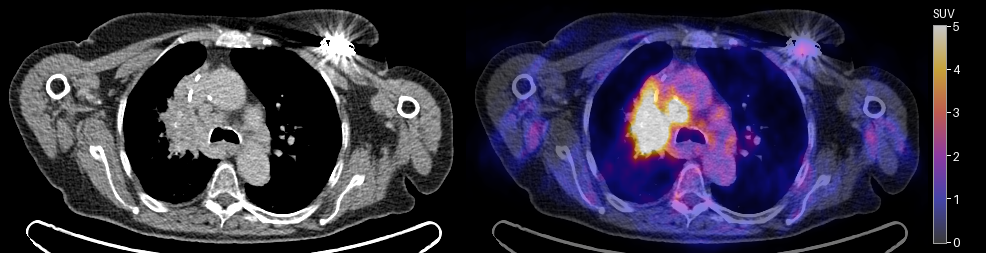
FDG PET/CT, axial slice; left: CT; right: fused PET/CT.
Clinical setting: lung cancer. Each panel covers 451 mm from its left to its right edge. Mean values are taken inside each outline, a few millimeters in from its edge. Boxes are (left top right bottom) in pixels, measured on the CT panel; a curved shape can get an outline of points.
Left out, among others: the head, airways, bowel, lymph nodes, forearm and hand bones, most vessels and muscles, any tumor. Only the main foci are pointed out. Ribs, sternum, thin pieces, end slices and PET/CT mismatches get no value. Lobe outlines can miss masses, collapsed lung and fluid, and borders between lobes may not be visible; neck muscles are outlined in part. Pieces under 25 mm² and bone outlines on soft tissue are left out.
Thoracic level.
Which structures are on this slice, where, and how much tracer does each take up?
| Structure | Location | Uptake |
|---|---|---|
| left lower lobe | (246 178 314 212) | SUVmean 0.5 |
| right lower lobe | (138 158 217 202) | SUVmean 1.0 |
| left upper lobe | (231 47 340 196) | SUVmean 0.6 |
| right upper lobe | (124 43 205 174) | SUVmean 0.5 |
| aorta | (206 69 245 109) and (237 144 270 185) | SUVmean 1.7 |
| pulmonary artery | (246 109 267 142) | - |
| left deep back muscles | (228 215 257 231) | SUVmean 0.8 |
| right deep back muscles | (186 210 217 226) | SUVmean 1.1 |
| left humerus | (397 96 418 117) | SUVmean 0.7 |
| right humerus | (46 74 69 99) | SUVmean 0.7 |
| left scapula | (320 174 363 223) | - |
| right scapula | outline 90,145 101,146 111,181 118,189 116,191 118,195 124,202 137,207 136,212 121,205 110,184 103,162 91,153 | - |
| sternum | (217 32 252 48) | - |
| vertebrae (parts of two levels) | (209 164 239 197) and (206 201 240 223) and (246 215 254 219) | SUVmean 1.6 |
| right ribs | (157 38 182 59) and (118 100 125 132) and (121 152 130 176) and (141 195 167 211) | - |
| left ribs | (321 72 339 103) and (341 123 347 148) and (329 164 342 186) and outline 241,194 247,203 278,215 312,206 314,209 297,222 266,222 244,207 | - |
An area of increased uptake lies in the chest, right of the midline, next to the aorta, covering (162 81 223 156); peak above SUV 5, the top of the scale.